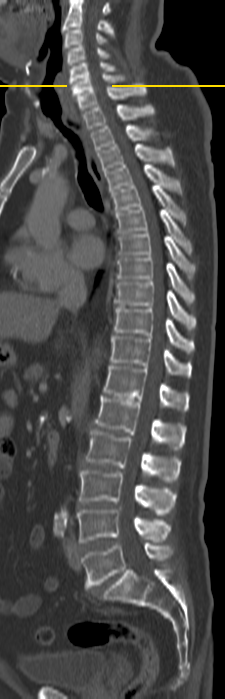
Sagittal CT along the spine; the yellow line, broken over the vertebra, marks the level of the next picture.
The line runs through the body of C6.
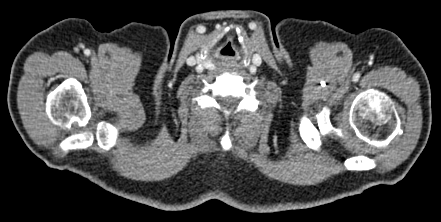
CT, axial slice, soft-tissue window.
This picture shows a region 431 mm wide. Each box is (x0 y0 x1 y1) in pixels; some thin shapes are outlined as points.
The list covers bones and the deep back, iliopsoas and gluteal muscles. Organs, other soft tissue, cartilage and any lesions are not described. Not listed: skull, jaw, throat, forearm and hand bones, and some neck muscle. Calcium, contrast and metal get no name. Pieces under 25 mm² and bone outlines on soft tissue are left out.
| Structure | Location |
|---|---|
| C6 vertebra | (202 76 255 95) and (239 104 257 110) and (201 102 217 106) |
| part of C7 | (194 96 215 104) and (241 96 258 106) and (222 134 230 147) |
| left clavicle | (299 116 323 149) |
| right clavicle | (97 123 118 149) |
| left humerus | (350 90 401 146) |
| right humerus | (46 78 89 129) |
| left scapula | (318 109 348 139) and (345 155 374 169) |
| right scapula | (61 128 93 151) |
| left deep back muscles (part) | (234 113 257 147) |
| right deep back muscles (part) | (191 111 218 141) |